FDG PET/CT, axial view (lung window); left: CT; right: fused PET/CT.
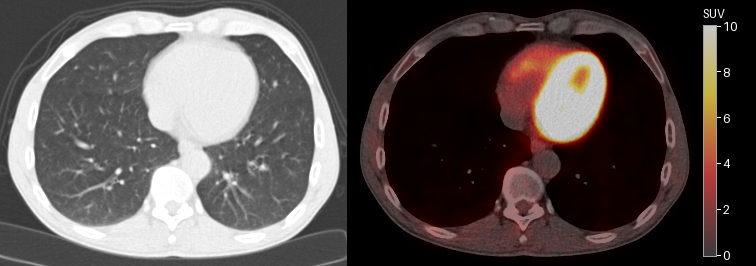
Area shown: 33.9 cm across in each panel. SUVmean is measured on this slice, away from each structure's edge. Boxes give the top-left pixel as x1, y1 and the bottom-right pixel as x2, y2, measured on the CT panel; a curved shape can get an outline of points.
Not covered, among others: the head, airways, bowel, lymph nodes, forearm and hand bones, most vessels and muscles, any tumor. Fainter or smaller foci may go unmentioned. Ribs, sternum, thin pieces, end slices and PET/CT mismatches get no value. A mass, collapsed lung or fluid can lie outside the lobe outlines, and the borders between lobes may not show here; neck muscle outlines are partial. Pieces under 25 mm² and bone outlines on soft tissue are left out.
Thoracic level.
The left lower lobe is at x1=196 y1=95 x2=314 y2=230, SUVmean 0.4. The right lower lobe is at x1=33 y1=89 x2=178 y2=225, SUVmean 0.3. Right middle lobe, x1=44 y1=32 x2=178 y2=93, SUVmean 0.3. Left upper lobe x1=228 y1=34 x2=311 y2=114: SUVmean 0.2. Myocardium, outline 236,51 249,55 258,69 254,105 240,127 223,136 204,136 188,119 188,100 208,69 228,52, above SUV 10, the top of the scale. Right atrium x1=145 y1=82 x2=180 y2=122: SUVmean 1.9. Left ventricle, x1=196 y1=57 x2=252 y2=125, above SUV 10, the top of the scale. Right ventricle x1=161 y1=43 x2=229 y2=102: SUVmean 4.1. Aorta x1=182 y1=149 x2=209 y2=177: SUVmean 0.7. The inferior vena cava is at x1=148 y1=109 x2=172 y2=130. The left deep back muscles are at x1=178 y1=222 x2=229 y2=248, SUVmean 0.7. Right deep back muscles x1=115 y1=220 x2=167 y2=247: SUVmean 0.8. Sternum: x1=166 y1=24 x2=191 y2=30. The vertebrae (parts of two levels) are at x1=151 y1=168 x2=190 y2=213 and x1=178 y1=203 x2=190 y2=213 and x1=153 y1=212 x2=190 y2=230. Right ribs at x1=44 y1=64 x2=53 y2=76 and x1=28 y1=102 x2=37 y2=128 and x1=25 y1=146 x2=33 y2=167 and x1=33 y1=185 x2=47 y2=208 and x1=73 y1=226 x2=103 y2=238. Left ribs at x1=298 y1=60 x2=311 y2=81 and x1=315 y1=117 x2=323 y2=147 and x1=310 y1=162 x2=320 y2=184 and x1=284 y1=203 x2=304 y2=227 and x1=236 y1=232 x2=264 y2=242.